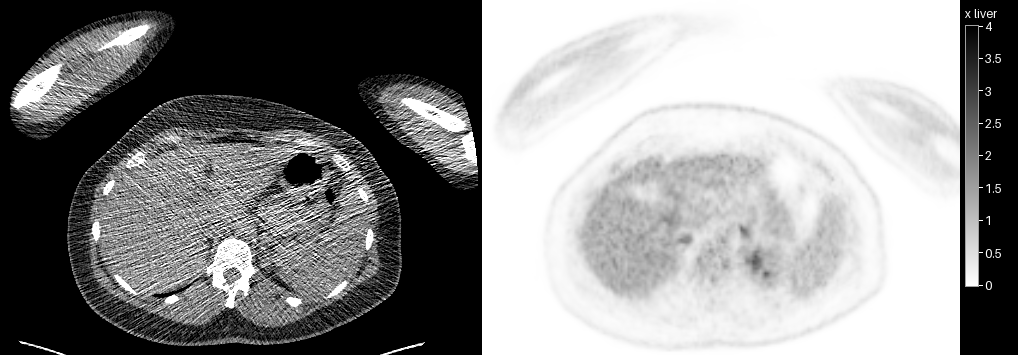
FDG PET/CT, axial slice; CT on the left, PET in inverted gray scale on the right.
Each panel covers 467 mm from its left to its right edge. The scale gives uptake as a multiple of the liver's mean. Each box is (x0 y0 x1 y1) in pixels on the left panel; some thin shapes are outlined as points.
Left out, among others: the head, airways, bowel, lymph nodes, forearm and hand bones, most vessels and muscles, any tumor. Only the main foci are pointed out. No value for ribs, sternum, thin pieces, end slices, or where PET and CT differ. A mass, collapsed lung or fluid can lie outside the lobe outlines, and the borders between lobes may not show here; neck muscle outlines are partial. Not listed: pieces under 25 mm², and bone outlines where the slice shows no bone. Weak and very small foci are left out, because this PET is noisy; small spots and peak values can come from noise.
Abdominal level.
The left adrenal gland is at (261 233 266 243). The liver is at (99 144 298 292), mean uptake on this slice 1.1 times the whole liver's mean. The pancreas is at (264 206 290 232), mean uptake 0.8 times the liver's. Spleen, (270 187 364 295), mean uptake 0.9 times the liver's away from the focus. Stomach, (279 154 329 229), mean uptake 0.3 times the liver's. The aorta is at (233 216 253 239), mean uptake 0.8 times the liver's. The inferior vena cava is at (204 224 221 237). Left deep back muscles (238 287 290 324): mean uptake 0.2 times the liver's. The right deep back muscles are at (171 287 224 320), mean uptake 0.3 times the liver's. Vertebrae (parts of two levels), (212 239 253 291) and (218 285 228 289) and (226 285 243 307), mean uptake 1.0 times the liver's. The right ribs are at (127 153 143 167) and (104 180 113 194) and (93 222 99 238) and (115 274 134 293) and (165 296 177 302). The left ribs are at (337 158 349 170) and (359 189 366 199) and (366 229 371 248) and (328 282 345 296) and (287 297 300 305).
There is a focus of increased uptake over the spleen (peak uptake 2.6 times the liver's mean), at (269 254 278 268).